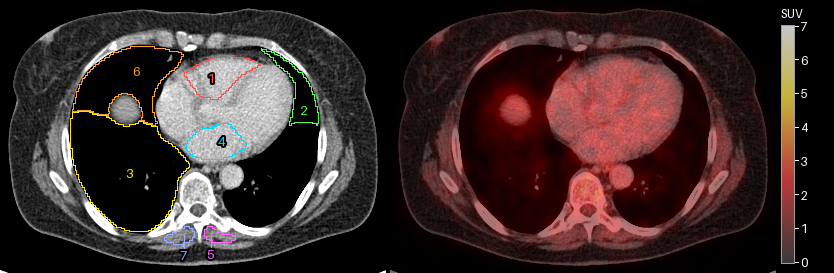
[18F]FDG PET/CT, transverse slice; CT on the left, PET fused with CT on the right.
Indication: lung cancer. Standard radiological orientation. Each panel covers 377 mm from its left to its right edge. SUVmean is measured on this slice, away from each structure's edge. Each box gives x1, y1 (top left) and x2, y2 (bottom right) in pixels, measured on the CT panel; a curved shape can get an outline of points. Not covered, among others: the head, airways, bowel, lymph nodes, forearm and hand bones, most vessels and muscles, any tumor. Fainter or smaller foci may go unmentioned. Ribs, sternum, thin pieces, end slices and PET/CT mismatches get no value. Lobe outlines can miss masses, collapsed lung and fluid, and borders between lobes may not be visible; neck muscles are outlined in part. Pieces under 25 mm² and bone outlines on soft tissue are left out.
Chest.
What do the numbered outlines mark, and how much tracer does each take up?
1: right ventricle, mean SUV 1.7
2: upper lobe of the left lung, mean SUV 0.5
3: lower lobe of the right lung, mean SUV 0.7
4: left atrium, mean SUV 2.0
5: left paraspinal muscles, mean SUV 1.4
6: middle lobe of the right lung, mean SUV 0.6
7: right paraspinal muscles, mean SUV 1.3
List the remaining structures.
Liver: x1=115 y1=100 x2=135 y2=119
Lower lobe of the left lung: x1=224 y1=123 x2=318 y2=227; mean SUV 0.7
Heart muscle: outline 262,64 271,64 288,75 292,84 292,107 282,130 265,145 249,150 247,143 265,134 283,108 283,81 277,74 264,71 248,84 237,102 229,105 219,102 219,98 242,75; mean SUV 1.7
Right atrium: x1=155 y1=75 x2=195 y2=137; mean SUV 1.7
Left ventricle: x1=216 y1=72 x2=283 y2=142; mean SUV 1.8
Aorta: x1=219 y1=164 x2=243 y2=188; mean SUV 2.1
Left scapula: x1=319 y1=171 x2=337 y2=192
Right scapula: x1=50 y1=172 x2=67 y2=192
Sternum: x1=184 y1=44 x2=195 y2=50
Vertebrae (parts of two levels): x1=173 y1=172 x2=228 y2=231 and x1=193 y1=221 x2=208 y2=236; mean SUV 2.6
Right ribs: x1=85 y1=41 x2=117 y2=71 and x1=62 y1=129 x2=72 y2=174 and outline 85,203 89,203 105,220 109,221 118,234 110,233 101,227 93,219 and outline 177,203 180,210 176,214 170,230 155,236 149,236 148,234 174,210
Left ribs: x1=270 y1=43 x2=308 y2=76 and x1=318 y1=129 x2=325 y2=162 and x1=292 y1=183 x2=312 y2=216 and outline 225,216 249,228 268,230 263,234 242,233 230,227